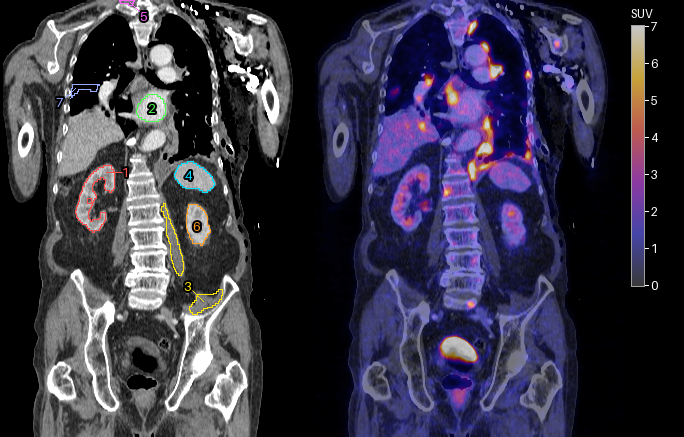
PET/CT with FDG, coronal reformat; CT on the left, PET fused with CT on the right.
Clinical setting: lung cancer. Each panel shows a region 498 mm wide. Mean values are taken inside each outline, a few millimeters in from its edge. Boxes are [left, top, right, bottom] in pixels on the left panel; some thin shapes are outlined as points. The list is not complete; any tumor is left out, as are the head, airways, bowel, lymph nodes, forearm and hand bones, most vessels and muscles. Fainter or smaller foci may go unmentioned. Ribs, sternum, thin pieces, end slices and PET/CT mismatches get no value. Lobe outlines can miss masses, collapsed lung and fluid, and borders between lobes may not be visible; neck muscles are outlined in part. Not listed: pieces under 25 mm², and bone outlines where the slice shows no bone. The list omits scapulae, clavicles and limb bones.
The plane lies in the middle of the trunk.
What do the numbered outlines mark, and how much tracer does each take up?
1: right kidney, mean SUV 2.6, above the liver
2: left atrium, mean SUV 2.1, similar to the liver
3: left psoas and iliacus, mean SUV 0.7
4: spleen, mean SUV 2.0, similar to the liver
5: right paraspinal muscles
6: left kidney, mean SUV 2.4, above the liver
7: middle lobe of the right lung
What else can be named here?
Liver: [58, 109, 123, 175]; mean SUV 2.0
Lower lobe of the left lung: [168, 105, 210, 162]; mean SUV 0.8, below the liver
Lower lobe of the right lung: [70, 90, 97, 115] and [117, 99, 135, 134]; mean SUV 0.7, well below the liver
Upper lobe of the left lung: [156, 15, 210, 108]; mean SUV 0.6, well below the liver
Upper lobe of the right lung: [72, 15, 135, 83]; mean SUV 0.6, well below the liver
Aorta: [141, 129, 165, 151] and [150, 45, 171, 65]; mean SUV 1.7, similar to the liver
Left iliac or femoral vein: [161, 306, 171, 318]
Pulmonary artery: [159, 66, 176, 83]; mean SUV 1.5, below the liver
Left paraspinal muscles: [152, 0, 158, 1]
Left gluteus medius: [222, 294, 247, 355]; mean SUV 0.8
Right gluteus medius: [46, 281, 79, 365]; mean SUV 0.7
Left gluteus minimus: [208, 313, 226, 357]; mean SUV 0.7
Right gluteus minimus: outline 82,313 85,315 87,323 85,340 81,345 79,357 77,359 70,359 82,342
Right psoas muscle: [112, 206, 126, 263]; mean SUV 0.8
Right iliacus muscle: [86, 283, 103, 305]; mean SUV 0.7
Left pelvic bone: outline 225,274 234,281 238,290 231,294 207,326 207,342 212,355 204,370 191,381 177,408 175,410 166,410 164,399 173,391 177,383 180,362 185,348 185,315 200,315 219,303 223,295; mean SUV 0.4
Right pelvic bone: outline 76,268 80,270 83,278 83,290 85,291 87,303 92,308 100,308 105,304 106,312 110,319 104,332 103,346 107,360 111,393 118,401 116,410 107,410 98,402 94,393 93,377 84,361 84,345 88,335 89,319 86,309 82,305 81,294 70,277 71,272; mean SUV 0.5
Sacrum: [129, 294, 160, 308] and [106, 302, 114, 318]; mean SUV 0.9 away from the focus
Vertebrae (parts of 11 levels): [136, 0, 152, 7] and [117, 4, 138, 14] and outline 161,4 166,4 166,7 161,8 153,15 152,25 151,23 133,23 136,19 138,21 147,19 149,16 147,8 158,8 and [134, 26, 151, 42] and [140, 43, 144, 44] and [127, 139, 133, 143] and [129, 159, 151, 177] and [127, 180, 158, 200] and [128, 204, 163, 224] and [130, 227, 165, 248] and [131, 249, 166, 271] and [125, 272, 168, 293]; mean SUV 1.5 away from the focus
Right ribs: [101, 11, 110, 16] and [130, 23, 132, 27] and [79, 34, 86, 44] and [70, 56, 75, 67] and [67, 75, 71, 82] and [65, 88, 69, 97] and [64, 105, 69, 112] and [63, 124, 67, 134] and [57, 152, 60, 162] and [53, 186, 56, 194] and [56, 221, 58, 228]
Left ribs: [167, 8, 176, 14] and [192, 26, 202, 37] and [208, 51, 212, 61] and [213, 69, 216, 78] and [213, 83, 216, 91] and [213, 98, 217, 106] and [211, 113, 217, 123] and [213, 133, 218, 145] and [218, 158, 222, 168] and [224, 186, 226, 194] and [227, 218, 230, 224]
Increased uptake in or close to the left kidney lies at [194, 212, 198, 215]; SUV up to 4.6 here. Increased uptake in or close to the right kidney lies at [104, 174, 107, 175]; SUV up to 4.1 here.
Increased uptake in the left lung field, in or next to the upper lobe of the left lung covers [165, 41, 188, 78] (peak above the display maximum of SUV 7). An area of increased uptake lies in the chest, left of the midline, next to the lower lobe of the left lung, covering [152, 116, 180, 179]; peak above the display maximum of SUV 7. There is a focus of increased uptake in the chest, left of the midline, next to the upper lobe of the left lung and the spine (peak above the display maximum of SUV 7), at [151, 21, 162, 35]. Focal uptake in the chest, near the midline, at [128, 77, 140, 97]: SUV up to 6.8 here. A focus of increased uptake lies in the chest, left of the midline, next to a left rib and the lower lobe of the left lung, at [207, 137, 215, 158]; SUV up to 6.8 here. There is a focus of increased uptake in the chest, right of the midline, next to the upper lobe of the right lung (SUV up to 6.7 here), at [108, 73, 118, 87].
There is also increased uptake at [125, 336, 162, 361] and [103, 122, 109, 130] (brightest of these: peak above the display maximum of SUV 7).